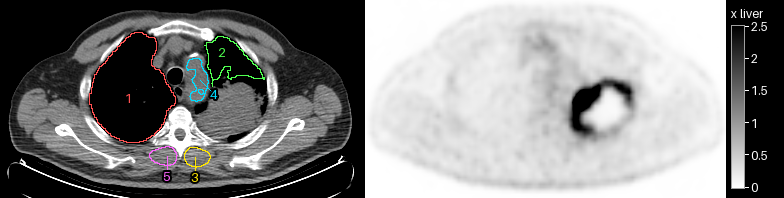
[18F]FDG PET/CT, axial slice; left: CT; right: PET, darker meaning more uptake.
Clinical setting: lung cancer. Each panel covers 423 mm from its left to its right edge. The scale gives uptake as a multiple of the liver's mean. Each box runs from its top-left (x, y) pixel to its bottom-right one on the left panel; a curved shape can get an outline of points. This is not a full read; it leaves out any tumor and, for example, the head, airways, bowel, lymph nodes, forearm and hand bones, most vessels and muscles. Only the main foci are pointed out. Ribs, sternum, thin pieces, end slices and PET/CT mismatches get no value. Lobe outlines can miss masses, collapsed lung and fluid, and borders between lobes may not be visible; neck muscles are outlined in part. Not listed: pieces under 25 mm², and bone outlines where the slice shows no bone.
Chest.
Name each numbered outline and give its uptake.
1: upper lobe of the right lung, about 0.2 x liver
2: upper lobe of the left lung, about 0.3 x liver
3: left paraspinal muscles, about 0.4 x liver
4: aorta
5: right paraspinal muscles, about 0.4 x liver
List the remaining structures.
Left scapula: outline (294, 118) (303, 121) (302, 128) (288, 131) (261, 156) (258, 167) (241, 162) (231, 164) (234, 157) (249, 156) (270, 147)
Right scapula: outline (61, 124) (68, 125) (86, 146) (117, 158) (130, 156) (134, 161) (125, 160) (109, 167) (107, 159) (101, 154) (86, 148) (73, 136) (57, 133) (55, 129)
Sternum: (155, 20) to (204, 37)
Vertebrae (parts of two levels): (169, 107) to (190, 121) and outline (180, 122) (188, 123) (190, 133) (204, 145) (188, 145) (179, 154) (172, 145) (155, 144) (169, 132) (174, 123)
Right ribs: (101, 37) to (122, 61) and (80, 79) to (89, 98) and (86, 118) to (110, 142) and (152, 125) to (168, 142)
Left ribs: (237, 41) to (258, 63) and (267, 76) to (276, 101) and (191, 124) to (216, 144) and outline (261, 125) (264, 126) (262, 132) (247, 145) (238, 148) (227, 145) (246, 137)
An area of increased uptake lies in the chest, left of the midline, covering (204, 79) to (267, 136); peak above the display maximum of 2.5 x liver.